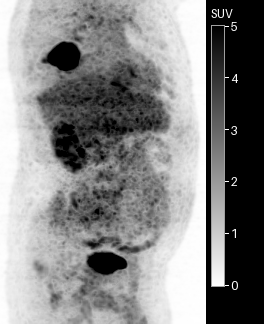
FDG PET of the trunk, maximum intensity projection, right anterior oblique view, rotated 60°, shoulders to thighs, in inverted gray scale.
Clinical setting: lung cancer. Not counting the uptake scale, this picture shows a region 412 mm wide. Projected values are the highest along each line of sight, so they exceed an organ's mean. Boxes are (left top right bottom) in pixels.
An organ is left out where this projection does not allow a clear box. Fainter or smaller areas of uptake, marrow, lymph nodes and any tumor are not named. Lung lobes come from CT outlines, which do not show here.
Heart, (87 55 165 102), peak above the display maximum of SUV 5. Liver, (35 71 177 161), around SUV 3.8 as projected. Right kidney, (49 119 92 177), peak above the display maximum of SUV 5. Bladder, (85 251 128 276), peak above the display maximum of SUV 5.
Increased uptake in the chest, right of the midline covers (41 41 81 71) (peak above the display maximum of SUV 5). A focus of increased uptake lies over the spine, at (90 208 100 215); peak above the display maximum of SUV 5. Focal uptake over the spine, at (84 140 93 148): peak above the display maximum of SUV 5.
Further areas of uptake project over the abdomen or pelvis at (87 241 100 248); SUV up to 4.9 here.